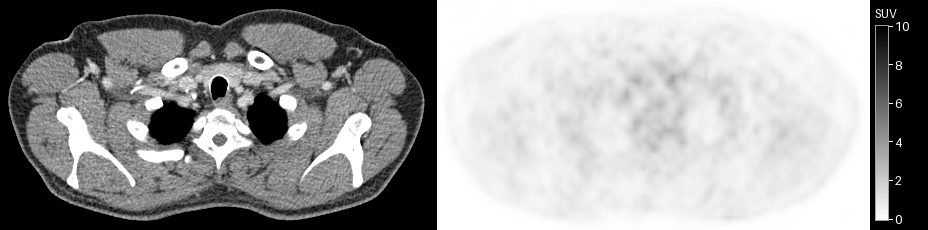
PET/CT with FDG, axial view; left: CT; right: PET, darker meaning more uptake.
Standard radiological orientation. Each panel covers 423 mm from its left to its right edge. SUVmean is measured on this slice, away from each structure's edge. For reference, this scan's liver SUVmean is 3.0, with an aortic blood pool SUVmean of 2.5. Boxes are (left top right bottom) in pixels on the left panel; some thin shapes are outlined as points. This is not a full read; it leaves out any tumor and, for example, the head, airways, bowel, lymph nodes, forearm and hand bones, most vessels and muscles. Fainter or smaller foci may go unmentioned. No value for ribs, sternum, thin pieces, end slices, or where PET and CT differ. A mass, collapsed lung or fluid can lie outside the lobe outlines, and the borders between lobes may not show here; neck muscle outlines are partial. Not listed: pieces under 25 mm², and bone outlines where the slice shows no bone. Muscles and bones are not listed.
Lower neck and top of the chest.
[{"structure": "left upper lobe", "location": "(248 96 286 141)", "uptake": "SUVmean about 0.6, well below the liver"}, {"structure": "right upper lobe", "location": "(150 105 192 143)", "uptake": "SUVmean about 0.7, well below the liver"}, {"structure": "left thyroid lobe", "location": "(219 64 242 87)", "uptake": "SUVmean about 2.5, below the liver"}, {"structure": "right thyroid lobe", "location": "(196 65 218 89)", "uptake": "SUVmean about 1.7, below the liver"}]